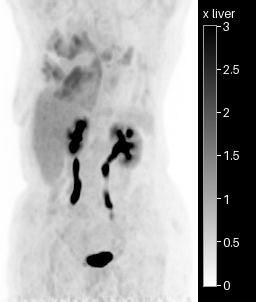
FDG PET of the trunk, maximum intensity projection, left anterior oblique view, rotated 35°, from the shoulders to the upper thighs; darker means more uptake.
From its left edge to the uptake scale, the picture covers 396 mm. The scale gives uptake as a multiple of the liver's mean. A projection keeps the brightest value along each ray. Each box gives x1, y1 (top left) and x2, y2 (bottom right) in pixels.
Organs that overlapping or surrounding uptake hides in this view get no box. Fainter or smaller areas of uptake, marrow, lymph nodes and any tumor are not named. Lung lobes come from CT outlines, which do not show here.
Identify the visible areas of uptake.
Visible uptake, head to foot:
- Liver: x1=30 y1=86 x2=98 y2=187; around 1.1 on the scale as projected
- Spleen: x1=106 y1=102 x2=153 y2=132; around 0.7 on the scale as projected
- Right kidney: x1=62 y1=114 x2=92 y2=162; peak above the display maximum of 3 x liver
- Left kidney: x1=105 y1=119 x2=144 y2=172; peak above the display maximum of 3 x liver
- Bladder: x1=74 y1=251 x2=114 y2=267; peak above the display maximum of 3 x liver
An area of increased uptake lies in the chest, right of the midline, covering x1=60 y1=66 x2=95 y2=90; up to 2.1 x liver. There is a focus of increased uptake in the chest, right of the midline (up to 2.0 x liver), at x1=66 y1=34 x2=84 y2=60. A focus of increased uptake lies in the chest, right of the midline, at x1=51 y1=66 x2=64 y2=80; up to 2.0 x liver. A focus of increased uptake lies in the chest, right of the midline, at x1=53 y1=39 x2=65 y2=55; up to 1.7 x liver. A focus of increased uptake lies in the chest, right of the midline, at x1=91 y1=59 x2=102 y2=77; up to 1.5 x liver. A focus of increased uptake lies in the chest, right of the midline, at x1=44 y1=61 x2=53 y2=70; up to 1.5 x liver.
Further increased uptake at x1=103 y1=191 x2=113 y2=210 (peak above the display maximum of 3 x liver) lies outside the named organs, though on this projection it may overlap them. There is also increased uptake at x1=69 y1=156 x2=82 y2=205 on this projection (peak above the display maximum of 3 x liver).